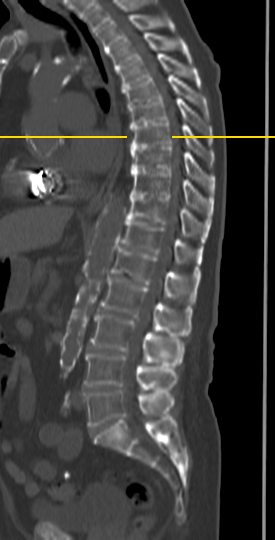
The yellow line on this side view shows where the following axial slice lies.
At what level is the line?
Level: T8.
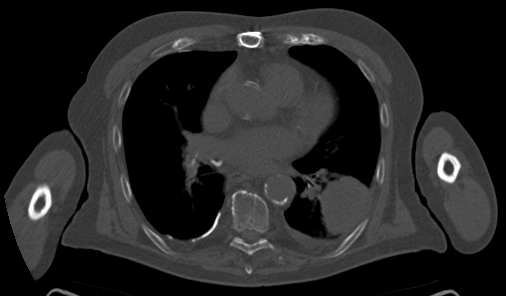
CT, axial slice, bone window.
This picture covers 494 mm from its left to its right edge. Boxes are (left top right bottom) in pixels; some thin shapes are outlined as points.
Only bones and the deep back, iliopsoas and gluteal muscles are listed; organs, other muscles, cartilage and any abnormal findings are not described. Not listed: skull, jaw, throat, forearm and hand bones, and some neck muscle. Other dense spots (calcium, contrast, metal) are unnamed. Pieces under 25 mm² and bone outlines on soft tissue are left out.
On this slice:
- Part of T7: (246 265 251 273)
- T8: (232 191 268 233) and (229 238 279 253)
- Left rib 4: (294 34 323 43)
- Left rib 5: (358 61 374 82)
- Left rib 6: (380 105 388 127)
- Left rib 7: (377 158 384 185)
- Left rib 8: outline 365,220 367,220 365,221 365,225 364,226 364,228 363,228 362,230 360,231 360,233 358,234 356,237 354,238 354,241 352,242 351,244 349,245 347,248 345,249 344,251 341,251 340,253 339,254 337,254 336,256 332,256 331,257 320,257 325,257 326,255 328,254 331,254 332,252 334,251 336,251 337,249 340,247 340,245 341,243 344,242 346,238 347,238 349,236 349,235 350,235 352,233 352,232 353,232 355,230 355,229 356,229 358,227 358,226 359,226 361,224 361,223 362,223 363,221
- Right rib 4: (152 38 190 54)
- Right rib 5: (118 83 130 105)
- Right rib 6: (114 126 120 151)
- Right rib 7: (121 175 131 202)
- Right rib 8: (143 226 174 253)
- Sternum: (237 32 263 47)
- Left humerus: (437 152 460 183)
- Right humerus: (28 183 51 221)
- Left paraspinal muscles: (254 252 296 268)
- Right paraspinal muscles: (203 249 243 268)